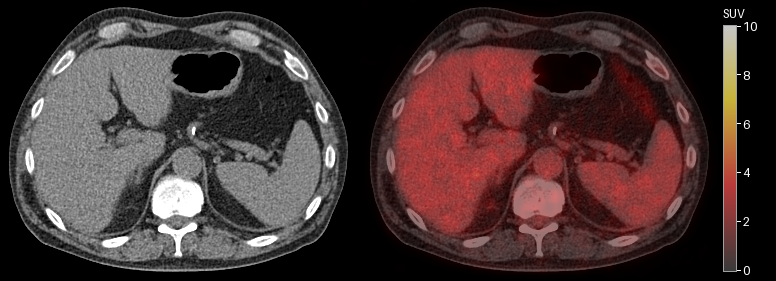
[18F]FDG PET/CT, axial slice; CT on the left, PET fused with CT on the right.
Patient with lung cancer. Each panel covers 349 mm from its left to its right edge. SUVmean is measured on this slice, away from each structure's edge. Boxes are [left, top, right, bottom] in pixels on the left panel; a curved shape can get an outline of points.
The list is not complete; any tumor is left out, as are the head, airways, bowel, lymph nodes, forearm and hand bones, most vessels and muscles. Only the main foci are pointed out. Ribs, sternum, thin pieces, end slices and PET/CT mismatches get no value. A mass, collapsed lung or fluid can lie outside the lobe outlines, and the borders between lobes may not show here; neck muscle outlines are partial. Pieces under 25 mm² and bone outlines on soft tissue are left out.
Abdomen.
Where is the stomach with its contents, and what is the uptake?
At [169, 48, 242, 96]; mean SUV 0.4.
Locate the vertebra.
At [154, 183, 200, 218] and outline 192,224 196,225 196,229 189,230 180,237 180,255 175,255 177,245 174,237 169,233 160,232 158,227 163,225 170,230 177,231.
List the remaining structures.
Liver: [32, 45, 180, 232]; mean SUV 2.7
Portal or splenic vein: [229, 142, 268, 159] and [117, 128, 142, 142]; mean SUV 2.2
Right ribs: [53, 51, 74, 73] and [32, 97, 43, 116] and [26, 148, 32, 172] and [46, 208, 63, 229] and [101, 237, 126, 246]
IVC: [138, 148, 159, 164]
Left paraspinal muscles: [183, 231, 243, 256]; mean SUV 0.8
Left ribs: [286, 59, 306, 78] and [315, 102, 326, 121] and [326, 145, 334, 166] and [306, 196, 320, 218] and [247, 236, 277, 246]
Right adrenal: [129, 162, 149, 184]
Aorta: [172, 148, 202, 176]; mean SUV 2.4
Spleen: [217, 120, 320, 226]; mean SUV 2.5
Right paraspinal muscles: [124, 233, 173, 256]; mean SUV 0.8